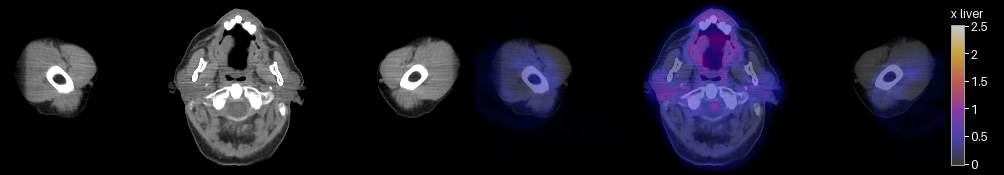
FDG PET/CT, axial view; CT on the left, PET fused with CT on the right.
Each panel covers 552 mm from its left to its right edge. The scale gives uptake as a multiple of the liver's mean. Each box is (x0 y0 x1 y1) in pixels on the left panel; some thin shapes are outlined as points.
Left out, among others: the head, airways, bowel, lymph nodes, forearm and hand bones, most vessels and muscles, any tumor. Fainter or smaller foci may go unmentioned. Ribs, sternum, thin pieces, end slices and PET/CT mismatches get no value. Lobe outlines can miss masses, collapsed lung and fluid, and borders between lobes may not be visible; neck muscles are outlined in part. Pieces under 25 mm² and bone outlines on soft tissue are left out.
Level of the upper cervical spine.
[{"structure": "left humerus", "location": "(401 64 427 89)"}, {"structure": "right humerus", "location": "(47 66 73 92)"}, {"structure": "cervical vertebrae (parts of two levels)", "location": "(231 86 241 98) and (207 87 230 108) and (244 87 272 108)"}]